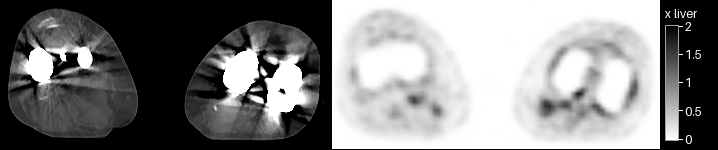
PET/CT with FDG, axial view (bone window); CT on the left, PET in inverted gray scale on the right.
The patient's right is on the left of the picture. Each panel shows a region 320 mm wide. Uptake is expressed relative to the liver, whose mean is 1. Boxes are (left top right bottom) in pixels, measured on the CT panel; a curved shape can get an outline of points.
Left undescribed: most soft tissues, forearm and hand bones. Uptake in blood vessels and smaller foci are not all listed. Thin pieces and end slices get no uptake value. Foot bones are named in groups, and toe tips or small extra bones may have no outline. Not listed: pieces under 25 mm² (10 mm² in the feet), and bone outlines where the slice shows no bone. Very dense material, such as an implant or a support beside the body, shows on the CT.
At or near the knees.
Outlined structures:
- Left femur: (217 41 311 117); about 0.0 x liver away from the foci
- Right femur: (16 35 95 97) and (79 75 92 85); about 0.0 x liver
- Right kneecap: (36 17 58 28)
There is a focus of increased uptake in the left knee region, next to the left femur (up to 1.8 x liver), at (207 88 255 116). There is a focus of increased uptake in the right knee region (up to 1.5 x liver), at (75 94 92 105). There is a focus of increased uptake in the left femur (up to 1.4 x liver), at (294 78 305 106). There is a focus of increased uptake in the left knee region, next to the left femur (up to 1.4 x liver), at (245 102 277 118). A focus of increased uptake lies in the left knee region, next to the left femur, at (271 43 288 53); up to 1.0 x liver. Focal uptake at the edge of the left femur, at (220 48 233 67): up to 1.0 x liver. A blood vessel, other physiologic uptake, inflammation or a lesion can look like this.